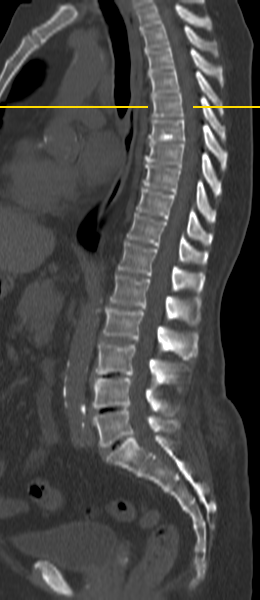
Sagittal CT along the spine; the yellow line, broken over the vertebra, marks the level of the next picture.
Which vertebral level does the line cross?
The slice is at T6.
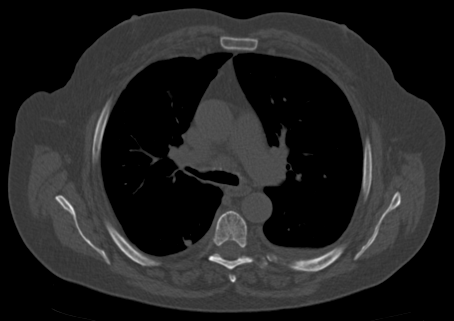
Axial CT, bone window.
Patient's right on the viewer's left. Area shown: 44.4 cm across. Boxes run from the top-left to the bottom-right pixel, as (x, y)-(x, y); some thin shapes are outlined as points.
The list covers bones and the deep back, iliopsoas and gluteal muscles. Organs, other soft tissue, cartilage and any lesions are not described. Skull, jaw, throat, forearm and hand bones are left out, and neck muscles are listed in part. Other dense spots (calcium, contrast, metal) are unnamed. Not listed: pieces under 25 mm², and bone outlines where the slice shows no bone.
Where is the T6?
At (213, 211)-(246, 247) and (209, 256)-(266, 269).
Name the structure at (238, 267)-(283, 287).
Left paraspinal muscles.
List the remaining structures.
Left scapula: outline (397, 192) (400, 194) (400, 203) (385, 215) (374, 240) (356, 257) (373, 234) (379, 219)
Sternum: (220, 35)-(257, 49)
Left rib 6: (290, 247)-(341, 270) and (267, 256)-(275, 260)
Right paraspinal muscles: (176, 264)-(224, 286)
Right rib 5: outline (108, 101) (109, 107) (101, 134) (100, 149) (97, 160) (93, 163) (93, 139) (102, 110)
Right scapula: outline (58, 195) (69, 202) (75, 212) (81, 232) (104, 252) (108, 261) (81, 236) (71, 214) (56, 200)
Right rib 6: outline (107, 225) (139, 255) (158, 264) (148, 266) (128, 257) (113, 240)
Part of T5: (229, 273)-(235, 281)
Left rib 5: (362, 139)-(371, 200)